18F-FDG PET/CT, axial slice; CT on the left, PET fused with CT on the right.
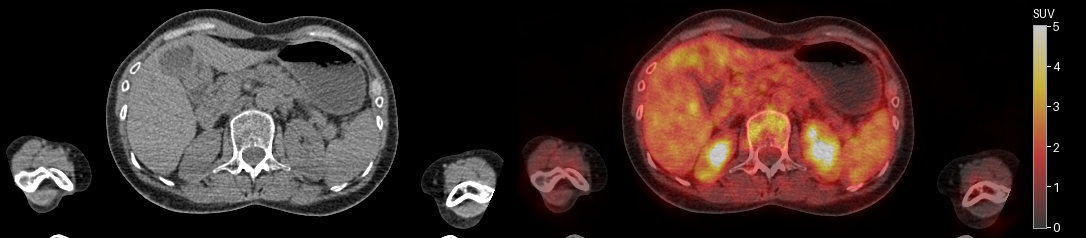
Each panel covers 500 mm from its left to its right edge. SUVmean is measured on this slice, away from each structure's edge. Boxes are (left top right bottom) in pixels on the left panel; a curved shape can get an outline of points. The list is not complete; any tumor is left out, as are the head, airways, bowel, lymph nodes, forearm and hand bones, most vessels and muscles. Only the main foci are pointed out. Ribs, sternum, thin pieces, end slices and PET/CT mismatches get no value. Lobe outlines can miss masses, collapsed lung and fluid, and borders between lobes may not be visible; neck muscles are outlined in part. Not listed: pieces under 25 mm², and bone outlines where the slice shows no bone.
Abdomen.
Gallbladder, (160 44 193 77), SUVmean about 2.6. The left kidney is at (288 126 323 174), SUVmean about 4.5. Right kidney, (180 131 220 179), SUVmean about 4.3. The liver is at (127 47 196 174) and (174 35 274 71), SUVmean about 2.3. Pancreas outline 258,64 280,67 280,71 299,86 305,99 286,93 276,82 258,77 241,80 239,94 224,103 220,110 215,110 204,100 212,84 254,69: SUVmean about 2.0. The spleen is at (321 111 377 183), SUVmean about 2.4. Stomach (275 40 365 113): SUVmean about 0.4. Aorta, (255 87 274 108), SUVmean about 1.9. Inferior vena cava at (221 101 233 113). Left deep back muscles (258 171 313 202): SUVmean about 1.1. The right deep back muscles are at (188 175 250 200), SUVmean about 1.2. Left psoas: (277 131 282 154). Right psoas: (224 144 228 154). Left humerus, (446 181 493 206), SUVmean about 0.9. The right humerus is at (15 167 73 192), SUVmean about 0.7. Vertebra, (215 110 289 177), SUVmean about 2.6. Right ribs at (131 63 139 73) and (121 80 128 90) and (120 104 126 117) and (131 152 139 166) and (160 177 173 183). Left ribs: (375 97 382 106) and (377 117 382 128) and (363 161 371 176) and (331 183 347 190).
Increased uptake in or close to the left kidney lies at (292 127 318 166); peak over SUV 5, where the scale ends. Increased uptake in or close to the right kidney lies at (193 143 211 167); peak over SUV 5, where the scale ends.